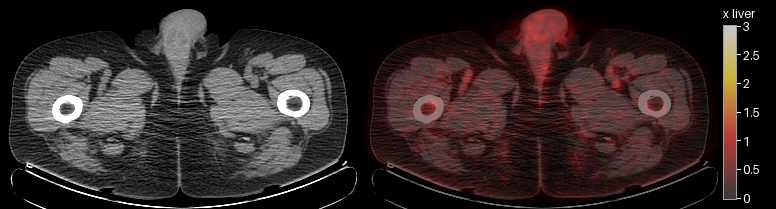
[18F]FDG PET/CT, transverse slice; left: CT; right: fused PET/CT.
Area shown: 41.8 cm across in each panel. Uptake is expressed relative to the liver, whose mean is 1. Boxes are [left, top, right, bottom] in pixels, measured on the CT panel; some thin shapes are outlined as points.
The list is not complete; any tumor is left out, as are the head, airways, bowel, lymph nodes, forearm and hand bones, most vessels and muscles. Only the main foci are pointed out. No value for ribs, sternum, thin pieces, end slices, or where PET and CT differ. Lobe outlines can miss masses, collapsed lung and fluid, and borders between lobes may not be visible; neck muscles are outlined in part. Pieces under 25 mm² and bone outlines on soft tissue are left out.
Level of the upper thighs, below the pelvic bones.
Left gluteus maximus, [248, 130, 296, 174], mean uptake 0.3 times the liver's. Right gluteus maximus [56, 137, 98, 169]: mean uptake 0.2 times the liver's. Left femur [277, 89, 309, 117]: mean uptake 0.4 times the liver's. The right femur is at [52, 95, 82, 122], mean uptake 0.5 times the liver's.